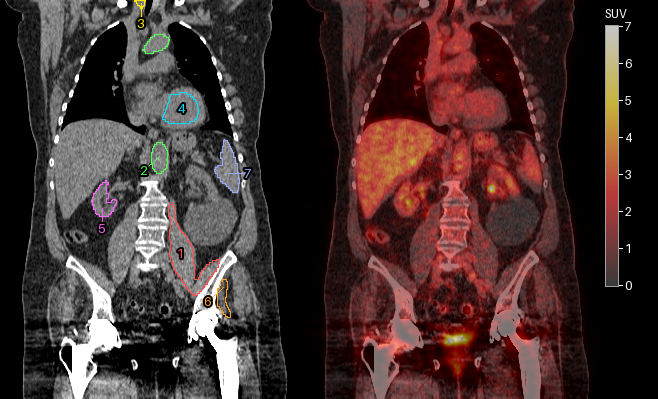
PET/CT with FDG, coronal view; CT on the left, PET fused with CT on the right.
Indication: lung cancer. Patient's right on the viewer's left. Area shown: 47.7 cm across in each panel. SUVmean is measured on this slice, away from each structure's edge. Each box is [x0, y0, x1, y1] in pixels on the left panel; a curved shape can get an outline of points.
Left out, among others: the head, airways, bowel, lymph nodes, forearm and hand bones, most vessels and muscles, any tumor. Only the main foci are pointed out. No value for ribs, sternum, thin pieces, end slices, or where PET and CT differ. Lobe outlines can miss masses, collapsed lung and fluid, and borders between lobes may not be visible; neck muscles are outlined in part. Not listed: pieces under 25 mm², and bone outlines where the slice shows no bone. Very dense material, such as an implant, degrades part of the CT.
The plane lies in the middle of the trunk.
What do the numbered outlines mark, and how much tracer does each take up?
1: left iliopsoas, SUVmean 1.1
2: aorta, SUVmean 2.6, below the liver
3: right thyroid lobe
4: left ventricle, SUVmean 1.9, below the liver
5: right kidney, SUVmean 2.6, below the liver
6: left gluteus minimus, SUVmean 0.7
7: spleen, SUVmean 2.0, below the liver
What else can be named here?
Left adrenal gland: [173, 154, 180, 164]
Right adrenal gland: [125, 157, 131, 160]
Left kidney: outline 189,165 207,172 216,187 219,199 214,205 211,204 208,211 202,211 197,214 189,213 189,204 191,202 196,206 211,203 205,184 195,177 186,175 185,172; SUVmean 2.0, below the liver
Liver: [54, 120, 133, 218] and [137, 135, 141, 145]; SUVmean 3.1
Left lower lobe: [201, 118, 231, 134]
Right lower lobe: [62, 107, 125, 126] and [134, 127, 144, 132]; SUVmean 0.8, well below the liver
Right middle lobe: [67, 77, 124, 108]; SUVmean 0.7, well below the liver
Left upper lobe: [169, 24, 227, 119]; SUVmean 0.7, well below the liver
Right upper lobe: [79, 22, 125, 78]; SUVmean 0.7, well below the liver
Pancreas: [192, 155, 205, 166]
Stomach: [170, 131, 195, 151]; SUVmean 2.4, below the liver
Left thyroid lobe: [151, 0, 160, 10]
Myocardium: outline 175,86 190,86 202,97 205,115 200,125 192,126 191,128 168,128 162,125 161,120 168,124 189,124 198,117 199,107 196,99 186,91 171,93; SUVmean 1.1, well below the liver
Left atrium: [136, 84, 168, 115]; SUVmean 2.0, below the liver
Right atrium: [131, 111, 142, 119]
Left common iliac artery: [155, 253, 167, 258]
Left iliac artery: [182, 285, 185, 289] and [177, 279, 181, 284]
Left iliac vein: outline 153,255 167,260 174,275 174,280 183,292 182,299 178,297 172,279 167,276 160,264 154,261; SUVmean 2.1, below the liver
Right iliac vein: [129, 253, 139, 284]; SUVmean 1.8, below the liver
Inferior vena cava: [126, 135, 137, 154] and [128, 112, 145, 126]
Pulmonary artery: [139, 52, 171, 72]; SUVmean 2.1, below the liver
Left gluteus medius: [230, 264, 251, 319]; SUVmean 1.0
Right gluteus medius: [50, 270, 77, 321]; SUVmean 1.0
Right gluteus minimus: [79, 283, 92, 319]; SUVmean 0.7
Right iliopsoas: outline 129,204 135,204 137,208 133,250 123,278 115,285 111,293 107,293 103,287 93,280 83,264 91,264 105,273 107,277 112,276 109,260 107,259 109,245 111,244 114,230 120,224; SUVmean 1.2
Left hip bone: outline 227,251 232,251 235,255 235,261 225,270 216,288 214,304 221,316 217,317 216,321 212,319 199,321 194,328 195,336 189,342 187,340 189,336 189,320 193,314 195,300 217,271 220,260; SUVmean 1.2
Left inferior pubic (ischiopubic) ramus: [172, 356, 178, 366]
Right hip bone: outline 69,255 77,260 92,280 108,294 113,325 120,341 119,347 105,346 106,335 101,331 97,331 94,334 90,331 87,320 93,314 92,292 81,275 65,265; SUVmean 1.2
Right inferior pubic (ischiopubic) ramus: [131, 360, 137, 368]
Left clavicle: [175, 0, 183, 5]
Right clavicle: [117, 0, 125, 6]
Left femur: [194, 318, 237, 398]; SUVmean 0.6
Right femur: [62, 326, 107, 398] and [60, 354, 61, 359]; SUVmean 0.7
Vertebrae (parts of four levels): [142, 182, 164, 199] and [138, 204, 167, 222] and [136, 225, 166, 244] and [136, 247, 156, 256] and [143, 260, 154, 267]; SUVmean 2.1
Right ribs: [107, 22, 118, 29] and [91, 37, 95, 44] and [81, 56, 84, 63] and [74, 75, 78, 81] and [69, 90, 72, 96] and [62, 103, 66, 111] and [59, 118, 61, 125] and [54, 135, 57, 141] and [49, 157, 52, 166] and [49, 182, 52, 188]
Left ribs: [179, 22, 190, 29] and [200, 37, 204, 44] and [211, 56, 215, 65] and [217, 71, 221, 80] and [222, 88, 224, 96] and [225, 103, 230, 110] and [228, 114, 233, 123] and [234, 133, 237, 139] and [238, 154, 242, 162] and [241, 180, 244, 186]
On PET there is increased uptake at [186, 185, 191, 190], in or next to the left kidney (peak above SUV 7, the top of the scale). On PET there is increased uptake at [104, 200, 106, 203], in or next to the right kidney (peak SUV 4.6 in this picture).
Further areas of uptake in the abdomen or pelvis: [142, 335, 164, 344]; peak above SUV 7, the top of the scale.